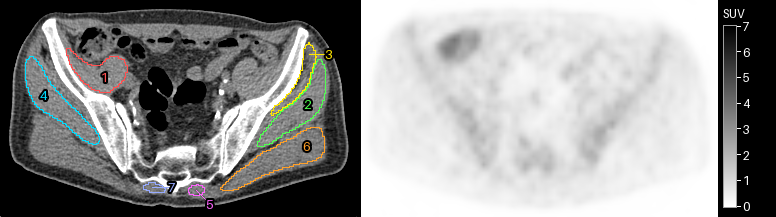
PET/CT with FDG, axial slice; CT on the left, PET in inverted gray scale on the right.
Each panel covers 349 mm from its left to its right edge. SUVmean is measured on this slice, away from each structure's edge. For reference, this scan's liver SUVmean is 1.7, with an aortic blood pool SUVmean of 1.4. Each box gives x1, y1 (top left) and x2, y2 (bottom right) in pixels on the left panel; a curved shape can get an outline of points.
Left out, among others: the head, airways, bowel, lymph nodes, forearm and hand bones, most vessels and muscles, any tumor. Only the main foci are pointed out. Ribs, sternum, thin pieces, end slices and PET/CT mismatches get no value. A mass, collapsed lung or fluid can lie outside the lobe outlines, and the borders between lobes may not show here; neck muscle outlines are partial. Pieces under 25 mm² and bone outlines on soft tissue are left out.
Pelvis.
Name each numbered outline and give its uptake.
1: right iliopsoas, SUVmean about 0.9
2: left gluteus medius, SUVmean about 0.7
3: left gluteus minimus, SUVmean about 0.7
4: right gluteus medius, SUVmean about 0.6
5: left deep back muscles
6: left gluteus maximus, SUVmean about 0.5
7: right deep back muscles
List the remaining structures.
Left iliac artery: x1=222 y1=73 x2=228 y2=83
Right iliac artery: x1=125 y1=71 x2=133 y2=78
Left iliac vein: x1=223 y1=84 x2=235 y2=93
Right iliac vein: x1=123 y1=79 x2=135 y2=89
Right gluteus maximus: outline 37,113 58,125 72,141 92,155 115,167 133,189 119,189 81,170 52,163 37,155 31,135 32,116; SUVmean about 0.5
Right gluteus minimus: outline 42,39 51,64 65,86 78,99 82,109 57,89 46,75 40,60; SUVmean about 0.8
Left iliopsoas: x1=231 y1=39 x2=293 y2=98; SUVmean about 0.8
Left ilium: outline 299,28 307,31 307,38 295,83 264,114 239,160 227,174 223,174 223,144 226,131 239,115 237,108 243,102 259,98 273,86 290,57; SUVmean about 1.6
Right ilium: outline 48,19 55,19 56,32 68,64 79,80 92,91 107,96 115,105 125,128 125,158 119,166 106,149 88,108 57,72 42,29; SUVmean about 1.5
Sacrum: outline 117,107 124,108 127,114 139,141 138,155 143,164 153,165 159,151 193,147 193,164 199,170 213,161 213,148 208,142 219,132 223,116 229,110 236,110 235,117 224,131 222,172 217,172 207,183 193,180 175,192 156,180 140,181 134,171 128,169 128,130; SUVmean about 1.3